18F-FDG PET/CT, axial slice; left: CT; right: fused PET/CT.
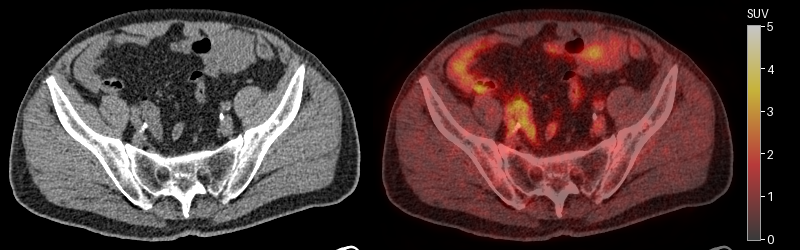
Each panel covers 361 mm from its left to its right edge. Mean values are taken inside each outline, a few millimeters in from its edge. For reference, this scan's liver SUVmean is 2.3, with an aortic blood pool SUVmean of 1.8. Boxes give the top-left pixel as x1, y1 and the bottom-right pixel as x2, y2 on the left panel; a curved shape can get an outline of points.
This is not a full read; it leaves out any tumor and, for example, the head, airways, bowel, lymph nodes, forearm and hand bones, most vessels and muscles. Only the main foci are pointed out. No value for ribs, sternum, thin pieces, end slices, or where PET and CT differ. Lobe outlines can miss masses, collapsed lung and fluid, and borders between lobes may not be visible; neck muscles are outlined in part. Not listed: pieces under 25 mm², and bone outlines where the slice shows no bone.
Pelvic level.
On this slice:
Left iliac artery: x1=221 y1=101 x2=231 y2=109
Right iliac artery: x1=131 y1=107 x2=139 y2=114
Left iliac vein: x1=220 y1=115 x2=233 y2=132
Right iliac vein: x1=131 y1=115 x2=140 y2=126
Left paraspinal muscles: x1=194 y1=198 x2=219 y2=218; mean SUV 0.7
Right paraspinal muscles: x1=151 y1=198 x2=179 y2=222; mean SUV 0.8
Left gluteus maximus: outline 323,158 331,159 333,172 322,185 277,195 244,214 235,215 229,211 274,173; mean SUV 0.7
Right gluteus maximus: x1=34 y1=172 x2=139 y2=222; mean SUV 0.7
Left gluteus medius: outline 321,84 330,87 336,98 337,132 333,145 317,154 263,171 263,164 314,114; mean SUV 0.9
Right gluteus medius: x1=23 y1=109 x2=105 y2=180; mean SUV 0.8
Left gluteus minimus: outline 309,73 320,81 316,108 296,132 278,141 278,135 300,109 305,97 303,81; mean SUV 0.8
Right gluteus minimus: outline 44,90 56,120 90,152 91,157 64,145 44,128 38,115 38,99; mean SUV 0.8
Left iliopsoas muscle: x1=234 y1=64 x2=296 y2=126; mean SUV 0.8
Right iliopsoas muscle: x1=64 y1=86 x2=127 y2=135; mean SUV 0.9
Left iliac bone: outline 301,66 304,66 304,77 296,114 271,142 250,182 239,194 224,202 224,192 240,154 240,139 275,111; mean SUV 1.0
Right iliac bone: outline 51,76 77,115 92,130 119,139 125,146 134,182 145,205 137,205 124,195 100,159 64,128 47,85 46,79; mean SUV 1.1
Sacrum: x1=126 y1=138 x2=240 y2=215; mean SUV 0.9